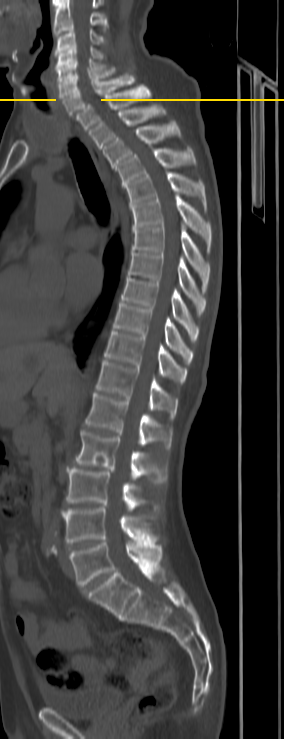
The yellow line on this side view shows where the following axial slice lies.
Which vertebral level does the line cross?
The slice is at C7.
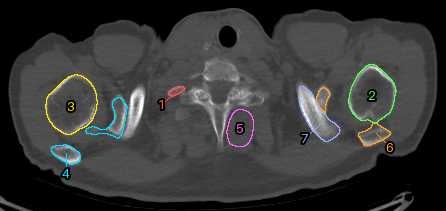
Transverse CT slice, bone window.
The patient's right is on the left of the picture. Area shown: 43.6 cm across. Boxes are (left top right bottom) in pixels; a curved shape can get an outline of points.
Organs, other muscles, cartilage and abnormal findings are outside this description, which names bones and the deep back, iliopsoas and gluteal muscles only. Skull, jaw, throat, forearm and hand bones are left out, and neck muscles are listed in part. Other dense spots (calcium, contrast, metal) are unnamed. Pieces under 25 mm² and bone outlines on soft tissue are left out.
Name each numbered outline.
1: right 1st rib
2: left humerus
3: right humerus
4: right scapula
5: left deep back muscles
6: left scapula
7: left clavicle
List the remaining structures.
C7 vertebra: (189 60 240 83) and (227 91 244 99) and (246 77 255 83)
Part of T1: outline 203,86 207,87 215,104 228,101 230,105 219,149 208,109 196,102 185,104 179,100 183,92 and (231 88 263 105)
Part of T2: (177 112 182 117)
Left 1st rib: (256 91 267 97)
Right clavicle: (119 87 143 140)
Right deep back muscles: (182 110 210 149)